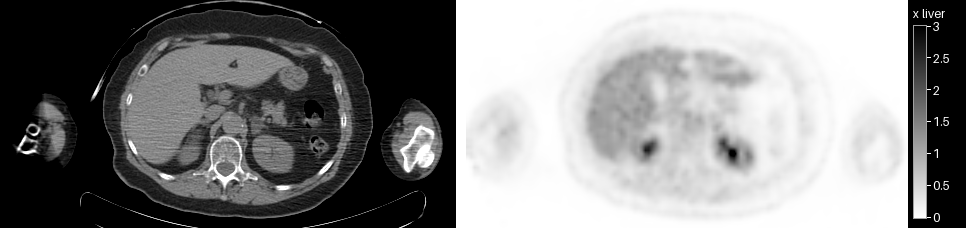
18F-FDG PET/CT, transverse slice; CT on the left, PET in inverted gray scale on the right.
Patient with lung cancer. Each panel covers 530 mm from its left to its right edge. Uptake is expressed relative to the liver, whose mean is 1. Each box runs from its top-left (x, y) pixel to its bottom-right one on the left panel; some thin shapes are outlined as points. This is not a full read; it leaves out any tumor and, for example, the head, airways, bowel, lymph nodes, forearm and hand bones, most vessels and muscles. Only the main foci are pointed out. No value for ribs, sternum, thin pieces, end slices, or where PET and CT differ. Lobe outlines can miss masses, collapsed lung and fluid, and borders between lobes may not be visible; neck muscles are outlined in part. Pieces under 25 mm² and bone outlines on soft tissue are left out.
Abdomen.
Outlined structures:
- Left adrenal gland: (251, 117) to (265, 134)
- Right adrenal gland: (198, 119) to (209, 125)
- Left kidney: (252, 135) to (293, 172); mean uptake 1.4 times the liver's
- Right kidney: (178, 141) to (199, 164)
- Liver: (129, 44) to (292, 163); mean uptake on this slice 1.0 times the whole liver's mean
- Pancreas: (262, 100) to (286, 126); mean uptake 0.6 times the liver's
- Stomach: (279, 65) to (308, 90); mean uptake 0.8 times the liver's
- Aorta: (223, 113) to (243, 134); mean uptake 0.9 times the liver's
- Inferior vena cava: (203, 105) to (223, 120); mean uptake 0.8 times the liver's
- Portal and splenic vein: (218, 90) to (231, 100)
- Left deep back muscles: (228, 181) to (278, 203); mean uptake 0.4 times the liver's
- Right deep back muscles: (167, 178) to (219, 197); mean uptake 0.5 times the liver's
- Left humerus: (402, 126) to (434, 170); mean uptake 0.2 times the liver's
- Vertebra: (206, 136) to (256, 186); mean uptake 0.6 times the liver's
- Right ribs: (138, 65) to (146, 75) and (127, 94) to (131, 104) and (128, 139) to (136, 154) and (160, 174) to (173, 179)
- Left ribs: (335, 85) to (341, 93) and (341, 113) to (346, 127) and (316, 161) to (332, 176) and (275, 186) to (289, 189)
Increased uptake in or close to the left kidney lies at (264, 140) to (280, 160); peak above 3 times the liver's mean, the top of the scale. Increased uptake in or close to the right kidney lies at (187, 143) to (196, 154); peak uptake 2.7 times the liver's mean.